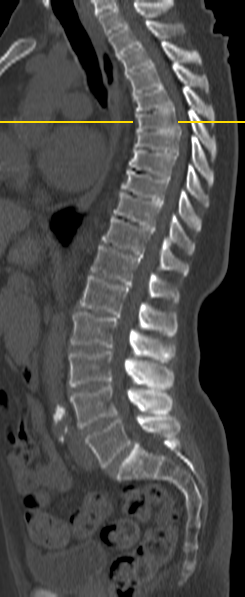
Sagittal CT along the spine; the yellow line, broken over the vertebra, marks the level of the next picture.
The line runs through the body of T6.
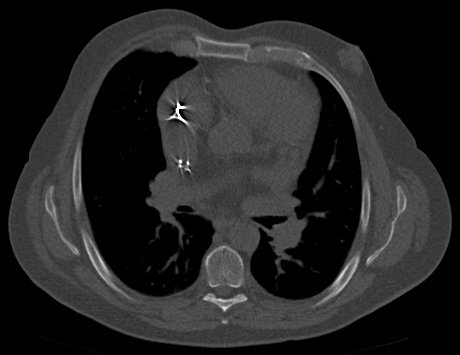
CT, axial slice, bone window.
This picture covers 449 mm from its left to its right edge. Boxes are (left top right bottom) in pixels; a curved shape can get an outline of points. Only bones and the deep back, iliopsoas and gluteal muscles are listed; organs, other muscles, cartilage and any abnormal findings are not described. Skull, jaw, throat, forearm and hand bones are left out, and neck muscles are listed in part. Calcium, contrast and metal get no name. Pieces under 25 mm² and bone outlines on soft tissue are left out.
Structures:
T6 vertebra: (206 246 243 286) and (203 294 246 310)
Left 4th rib: outline 303,52 325,69 342,87 353,107 357,126 334,84 320,72 306,68
Left 5th rib: (361 181 369 231)
Left 6th rib: outline 354,257 359,259 345,285 325,302 312,306 329,294 330,286
Right 5th rib: (73 146 82 211)
Right 6th rib: outline 83,234 91,240 111,275 112,283 131,299 112,288 98,273 87,253
Sternum: (195 36 250 60)
Left scapula: outline 397,187 405,196 405,208 394,223 389,242 369,264 366,264 367,259 388,239 391,223 397,213
Right scapula: outline 50,187 53,188 52,201 60,231 76,248 78,254 73,253 62,240 46,209 45,197
Left deep back muscles: (230 303 272 323)
Right deep back muscles: (172 303 219 323)